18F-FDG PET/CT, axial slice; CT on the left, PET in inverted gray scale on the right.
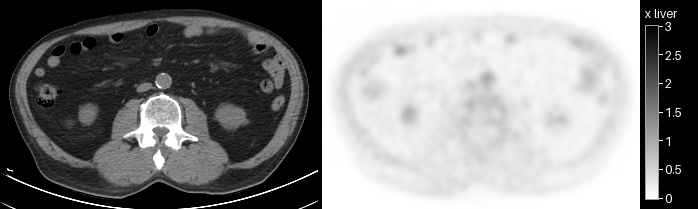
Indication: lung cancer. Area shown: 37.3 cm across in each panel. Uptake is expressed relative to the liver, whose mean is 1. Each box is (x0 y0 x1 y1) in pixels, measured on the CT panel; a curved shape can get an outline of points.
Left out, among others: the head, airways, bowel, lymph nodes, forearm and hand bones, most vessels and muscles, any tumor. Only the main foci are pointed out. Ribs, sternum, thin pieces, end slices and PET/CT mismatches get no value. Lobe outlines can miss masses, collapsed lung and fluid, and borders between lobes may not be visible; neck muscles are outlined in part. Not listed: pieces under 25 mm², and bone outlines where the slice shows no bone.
The slice passes through the abdomen.
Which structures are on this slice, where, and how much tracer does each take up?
Anatomy and uptake:
Left kidney: (215 103 247 129)
Right kidney: (77 102 98 124)
Aorta: (156 73 171 88)
Inferior vena cava: (136 83 151 91)
Left deep back muscles: (166 143 219 182); mean uptake 0.3 times the liver's
Right deep back muscles: (101 144 152 183); mean uptake 0.3 times the liver's
Left psoas: (182 99 206 135); mean uptake 0.3 times the liver's
Right psoas: (113 101 137 136); mean uptake 0.4 times the liver's
Vertebrae (parts of two levels): (124 95 197 148) and (146 138 154 145) and (165 139 173 146) and (153 153 163 167); mean uptake 0.6 times the liver's